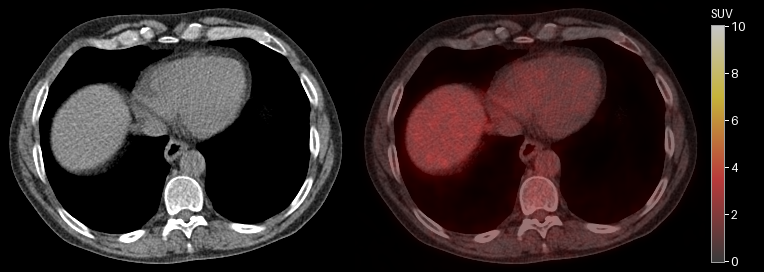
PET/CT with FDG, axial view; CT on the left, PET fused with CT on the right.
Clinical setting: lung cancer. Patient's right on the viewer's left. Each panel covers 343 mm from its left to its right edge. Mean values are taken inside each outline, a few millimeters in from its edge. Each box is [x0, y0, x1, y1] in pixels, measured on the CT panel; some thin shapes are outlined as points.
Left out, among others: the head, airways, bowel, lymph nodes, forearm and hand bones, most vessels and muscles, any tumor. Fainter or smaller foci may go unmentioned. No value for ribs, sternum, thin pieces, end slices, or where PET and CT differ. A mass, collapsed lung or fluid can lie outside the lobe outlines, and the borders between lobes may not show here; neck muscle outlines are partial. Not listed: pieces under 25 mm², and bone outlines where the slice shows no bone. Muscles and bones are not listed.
Level of the lung bases and upper abdomen.
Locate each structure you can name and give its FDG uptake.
[{"structure": "liver", "location": "[74, 86, 95, 110]"}, {"structure": "left lower lobe", "location": "[199, 76, 309, 222]", "uptake": "SUVmean 0.4"}, {"structure": "right lower lobe", "location": "[40, 115, 169, 232]", "uptake": "SUVmean 0.7"}, {"structure": "right middle lobe", "location": "outline 136,46 164,52 139,68 129,86 116,77 84,83 68,92 52,112 42,114 51,86 74,53 87,47 124,50", "uptake": "SUVmean 0.3"}, {"structure": "left upper lobe", "location": "outline 236,38 253,39 277,52 297,75 274,80 254,92 253,70 247,56 235,46 217,43", "uptake": "SUVmean 0.3"}, {"structure": "myocardium", "location": "outline 219,56 232,56 244,64 247,91 235,120 218,134 201,137 188,131 182,122 181,107 197,76", "uptake": "SUVmean 1.3"}, {"structure": "right atrium", "location": "[136, 92, 175, 125]", "uptake": "SUVmean 1.9"}, {"structure": "left ventricle", "location": "[191, 63, 241, 123]", "uptake": "SUVmean 1.5"}, {"structure": "right ventricle", "location": "[147, 52, 218, 109]", "uptake": "SUVmean 1.6"}, {"structure": "aorta", "location": "[179, 150, 206, 175]", "uptake": "SUVmean 1.7"}, {"structure": "inferior vena cava", "location": "[142, 121, 166, 135]"}]